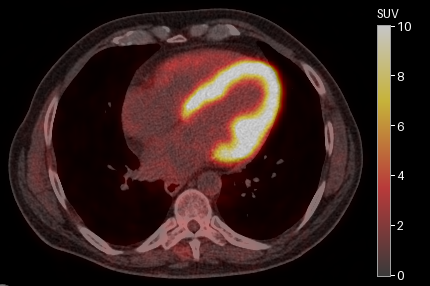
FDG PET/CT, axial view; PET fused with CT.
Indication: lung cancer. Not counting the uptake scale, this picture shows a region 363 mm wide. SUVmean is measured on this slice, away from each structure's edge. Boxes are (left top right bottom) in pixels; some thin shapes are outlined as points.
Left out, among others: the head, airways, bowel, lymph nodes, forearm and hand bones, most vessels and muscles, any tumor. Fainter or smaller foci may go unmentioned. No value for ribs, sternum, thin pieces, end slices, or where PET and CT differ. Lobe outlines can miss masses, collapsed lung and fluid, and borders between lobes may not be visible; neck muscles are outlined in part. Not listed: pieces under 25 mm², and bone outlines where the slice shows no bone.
Chest.
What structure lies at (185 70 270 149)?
Left ventricle, SUVmean 4.2.
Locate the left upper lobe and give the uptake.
Outline 260,43 266,43 307,77 320,104 320,113 297,116 272,135 271,130 281,109 281,80; SUVmean 0.5.
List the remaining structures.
Left ribs: (304 65 324 95) and (325 124 332 155) and (296 184 324 230) and outline 213,216 236,234 266,247 253,249 231,243 211,225
Right middle lobe: (53 45 158 153); SUVmean 0.3
Left deep back muscles: (200 242 247 261); SUVmean 0.9
Sternum: (168 35 185 42)
Left atrium: (144 124 216 176); SUVmean 1.6
Right ventricle: (154 50 249 110); SUVmean 2.3
Myocardium: outline 250,60 267,65 275,73 280,84 280,109 269,135 258,149 244,156 225,158 219,150 244,144 264,123 271,104 268,77 261,70 247,70 236,76 209,103 194,107 184,118 182,110 191,97 220,74; above SUV 10, the top of the scale
Right ribs: (45 99 56 146) and (50 171 66 209) and outline 172,217 175,220 175,226 163,237 160,244 146,250 137,249 149,241 150,237 and outline 82,228 86,228 95,234 113,250 123,252 108,253 99,249 83,235
Left lower lobe: (217 114 324 238); SUVmean 0.5
Aorta: (197 171 221 195); SUVmean 1.1
Right atrium: (120 85 179 139); SUVmean 1.4
Right deep back muscles: (144 244 190 263); SUVmean 1.4
Right lower lobe: (56 145 170 244); SUVmean 0.4
Vertebrae (parts of two levels): (162 190 224 249) and (190 239 199 256); SUVmean 1.6